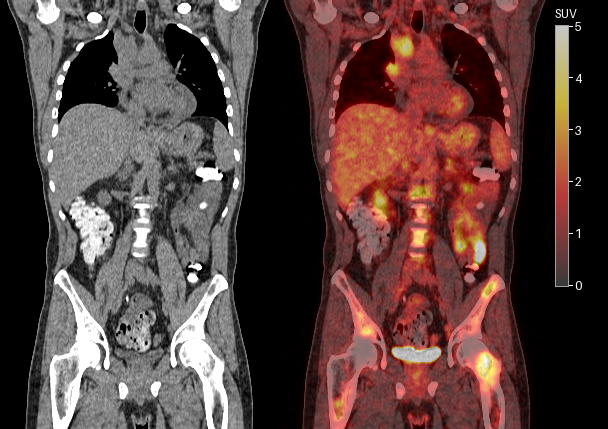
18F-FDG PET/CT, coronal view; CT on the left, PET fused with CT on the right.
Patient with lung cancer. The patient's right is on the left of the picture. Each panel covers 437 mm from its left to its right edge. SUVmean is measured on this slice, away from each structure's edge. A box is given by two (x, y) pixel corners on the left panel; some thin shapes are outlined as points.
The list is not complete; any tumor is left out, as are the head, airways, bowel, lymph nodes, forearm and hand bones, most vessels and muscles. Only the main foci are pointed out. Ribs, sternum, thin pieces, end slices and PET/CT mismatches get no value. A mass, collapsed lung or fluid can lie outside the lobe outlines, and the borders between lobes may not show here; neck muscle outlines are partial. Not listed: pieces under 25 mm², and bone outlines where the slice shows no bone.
The plane lies in the middle of the trunk.
Left adrenal gland at (166, 159)-(176, 171). Right adrenal gland: (117, 169)-(126, 181). Urinary bladder, (116, 348)-(162, 361), peak above SUV 5, the top of the scale. The right kidney is at (98, 191)-(107, 201). The liver is at (51, 105)-(146, 209), SUVmean 2.2. Left lower lobe (193, 99)-(226, 126): SUVmean 0.5, well below the liver. The right lower lobe is at (58, 92)-(116, 121), SUVmean 0.8, well below the liver. The right middle lobe is at (63, 77)-(116, 95), SUVmean 0.6, well below the liver. The left upper lobe is at (164, 24)-(224, 104), SUVmean 0.6, well below the liver. Right upper lobe, (66, 32)-(116, 78), SUVmean 0.6, well below the liver. Pancreas at (188, 159)-(199, 169). Spleen (213, 124)-(232, 169): SUVmean 2.0, similar to the liver. The stomach is at (154, 124)-(202, 154), SUVmean 2.1, similar to the liver. Myocardium (165, 86)-(194, 119): SUVmean 1.4, below the liver. Left atrium, (133, 81)-(170, 110), SUVmean 1.4, below the liver. Right atrium at (127, 99)-(140, 111). Left ventricle: (164, 94)-(184, 111). Aorta (146, 152)-(159, 192) and (138, 47)-(159, 63): SUVmean 1.7, below the liver. Left iliac artery at (146, 266)-(159, 284). Right iliac artery: (118, 277)-(133, 295). Left common iliac vein (134, 266)-(148, 284): SUVmean 1.2, below the liver. The left iliac vein is at (162, 302)-(167, 314). Right common iliac vein: (121, 262)-(133, 287). The right iliac vein is at (112, 296)-(121, 314). Inferior vena cava (124, 107)-(144, 134) and (124, 152)-(132, 171): SUVmean 1.6, below the liver. Pulmonary artery (135, 62)-(167, 76): SUVmean 1.4, below the liver. Left gluteus medius, (218, 290)-(231, 347), SUVmean 0.8. The right gluteus medius is at (44, 287)-(64, 355), SUVmean 0.8. The left gluteus minimus is at (206, 298)-(221, 349), SUVmean 0.8. Right gluteus minimus (57, 296)-(75, 349): SUVmean 0.8. The left iliopsoas is at (158, 242)-(210, 329), SUVmean 0.7. Right iliopsoas, outline (119, 236) (125, 238) (123, 271) (121, 272) (118, 289) (111, 306) (104, 313) (101, 323) (97, 323) (81, 301) (70, 277) (74, 277) (82, 287) (93, 294) (98, 274) (105, 262) (112, 256), SUVmean 0.7. Left ilium and acetabulum, outline (216, 274) (222, 275) (226, 281) (226, 287) (218, 291) (210, 300) (206, 316) (202, 322) (202, 342) (189, 340) (184, 346) (178, 347) (174, 352) (175, 364) (172, 366) (171, 341) (173, 335) (197, 308), SUVmean 1.8. The left inferior pubic (ischiopubic) ramus is at (151, 380)-(159, 396), SUVmean 1.4. The right ilium and acetabulum are at outline (60, 270) (64, 270) (78, 299) (104, 333) (107, 359) (109, 360) (106, 368) (104, 366) (105, 358) (100, 351) (98, 353) (96, 348) (90, 344) (79, 344) (77, 342) (77, 320) (73, 303) (65, 290) (57, 282) (54, 282) (54, 277), SUVmean 1.6. Right inferior pubic (ischiopubic) ramus at (119, 382)-(127, 398). The left clavicle is at (178, 4)-(189, 12), SUVmean 0.6. Right clavicle, (88, 13)-(100, 23), SUVmean 0.6. Left femur, (179, 339)-(226, 428), SUVmean 1.3 outside the foci. Right femur (49, 341)-(99, 428): SUVmean 1.1. Left humerus, (219, 0)-(239, 10), SUVmean 0.8. Right humerus (37, 0)-(58, 23): SUVmean 0.7. The vertebrae (parts of three levels) are at (135, 204)-(148, 207) and (140, 210)-(142, 214) and (138, 217)-(147, 222) and (134, 229)-(148, 246) and (134, 253)-(139, 256). Right ribs: (95, 32)-(106, 38) and (77, 43)-(82, 50) and (63, 62)-(69, 70) and (58, 77)-(64, 83) and (56, 92)-(61, 100) and (52, 109)-(57, 117) and (52, 126)-(57, 136) and (48, 150)-(51, 160) and (49, 182)-(53, 190) and (58, 212)-(64, 218). Left ribs at (177, 24)-(190, 33) and (200, 37)-(207, 44) and (211, 54)-(217, 63) and (218, 69)-(223, 81) and (224, 88)-(229, 96) and (227, 105)-(231, 115) and (227, 124)-(231, 134) and (234, 150)-(238, 160) and (233, 178)-(237, 188) and (222, 208)-(226, 216).
On PET there is increased uptake at (101, 199)-(104, 203), in or next to the right kidney (peak SUV 4.4 in this picture).
Focal uptake in the left femur, at (202, 354)-(212, 368): peak above SUV 5, the top of the scale. Focal uptake in the chest, right of the midline, at (117, 37)-(134, 55): peak SUV 4.5 in this picture. There is a focus of increased uptake in the left femur (peak SUV 4.3 in this picture), at (205, 371)-(208, 376). There is a focus of increased uptake in the chest, right of the midline, next to the right upper lobe (peak SUV 4.1 in this picture), at (110, 64)-(120, 74).
There is increased uptake outside the named organs at (197, 240)-(207, 263) and (179, 244)-(185, 248) (brightest of these: peak above SUV 5, the top of the scale).